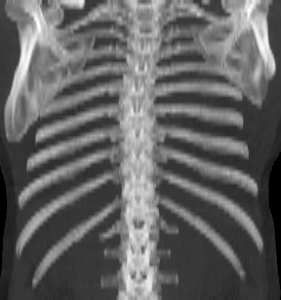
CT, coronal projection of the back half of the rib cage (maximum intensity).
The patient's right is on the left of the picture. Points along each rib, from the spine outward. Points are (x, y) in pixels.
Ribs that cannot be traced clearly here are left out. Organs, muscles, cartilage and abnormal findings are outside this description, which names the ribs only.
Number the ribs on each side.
Right 1st rib: (115, 6) (93, 10)
Left 1st rib: (173, 5) (193, 5)
Right 2nd rib: (115, 18)
Left 2nd rib: (174, 16) (214, 18)
Right 3rd rib: (115, 33) (95, 32)
Left 3rd rib: (174, 32) (194, 29)
Right 4th rib: (114, 51) (93, 54)
Left 4th rib: (172, 50) (194, 48)
Right 5th rib: (112, 67) (90, 72) (69, 84)
Left 5th rib: (171, 68) (191, 66) (212, 70)
Right 6th rib: (109, 87) (88, 94) (66, 101)
Left 6th rib: (167, 89) (189, 85) (209, 87)
Right 7th rib: (107, 110) (86, 116) (66, 125)
Left 7th rib: (165, 108) (186, 110) (207, 112)
Right 8th rib: (108, 130) (87, 139) (67, 147)
Left 8th rib: (166, 130) (187, 135) (208, 141)
Right 9th rib: (109, 153) (88, 160) (67, 170)
Left 9th rib: (166, 153) (188, 160) (209, 168)
Right 10th rib: (109, 175) (88, 187) (67, 198)
Left 10th rib: (167, 176) (188, 185) (209, 195)
Right 11th rib: (109, 209) (89, 224) (68, 239)
Left 11th rib: (167, 202) (189, 216) (210, 233)
Right 12th rib: (110, 233)
Left 12th rib: (168, 230)